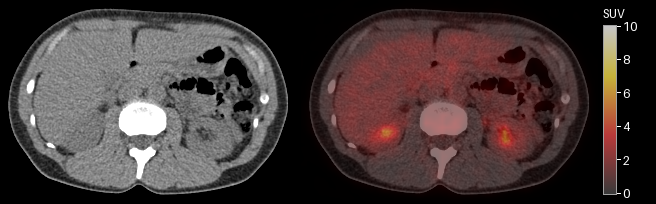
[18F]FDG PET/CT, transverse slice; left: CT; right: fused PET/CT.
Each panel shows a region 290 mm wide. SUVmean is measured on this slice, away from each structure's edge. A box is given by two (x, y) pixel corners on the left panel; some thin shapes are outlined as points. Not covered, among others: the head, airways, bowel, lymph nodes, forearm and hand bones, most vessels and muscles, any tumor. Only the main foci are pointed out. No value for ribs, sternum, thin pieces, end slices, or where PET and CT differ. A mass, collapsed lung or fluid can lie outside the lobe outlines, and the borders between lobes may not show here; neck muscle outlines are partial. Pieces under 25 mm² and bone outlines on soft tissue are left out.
Abdominal level.
Anatomy and uptake:
- Left kidney: (186, 118)-(231, 157); SUVmean about 1.9, above the liver
- Right kidney: (65, 113)-(100, 147); SUVmean about 3.5, well above the liver
- Liver: (33, 28)-(217, 143); SUVmean about 1.6
- Pancreas: (127, 64)-(161, 83); SUVmean about 1.9, above the liver
- Stomach: (176, 45)-(228, 77); SUVmean about 1.2, below the liver
- Aorta: (147, 84)-(166, 100); SUVmean about 1.3, below the liver
- Inferior vena cava: (118, 82)-(140, 98); SUVmean about 1.3, below the liver
- Left deep back muscles: (146, 153)-(215, 186); SUVmean about 0.5
- Right deep back muscles: (69, 153)-(135, 184); SUVmean about 0.5
- Left psoas: (167, 111)-(180, 143); SUVmean about 0.6
- Right psoas: (104, 111)-(118, 143); SUVmean about 0.8
- Vertebra: (119, 107)-(166, 134) and (130, 149)-(155, 177)
- Right ribs: (27, 81)-(34, 92) and (30, 115)-(34, 123)
- Left rib: (261, 95)-(268, 101)
On PET there is increased uptake at (200, 129)-(208, 143), in or next to the left kidney (peak SUV 5.4 in this picture). On PET there is increased uptake at (80, 128)-(91, 137), in or next to the right kidney (peak SUV 5.5 in this picture).